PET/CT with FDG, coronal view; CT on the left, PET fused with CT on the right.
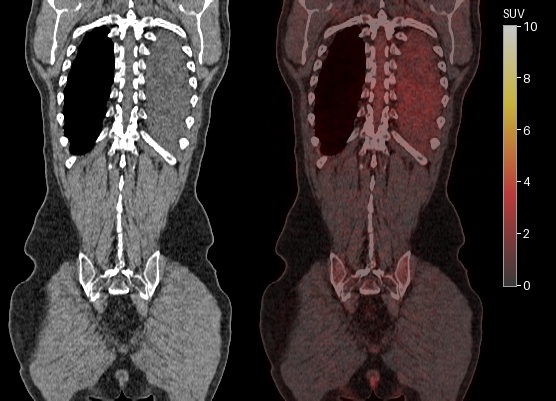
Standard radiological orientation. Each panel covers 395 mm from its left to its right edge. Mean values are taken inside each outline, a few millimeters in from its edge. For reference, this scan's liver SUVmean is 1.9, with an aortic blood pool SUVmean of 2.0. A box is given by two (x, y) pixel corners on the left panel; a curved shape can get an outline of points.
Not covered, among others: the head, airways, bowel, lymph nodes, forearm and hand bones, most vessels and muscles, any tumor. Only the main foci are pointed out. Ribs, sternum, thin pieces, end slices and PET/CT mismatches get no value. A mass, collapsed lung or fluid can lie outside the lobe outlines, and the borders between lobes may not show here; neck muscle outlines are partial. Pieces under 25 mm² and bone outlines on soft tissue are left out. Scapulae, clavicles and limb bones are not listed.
The plane lies in the back part of the trunk.
[{"structure": "right lower lobe", "location": "(62, 43)-(115, 151)", "uptake": "SUVmean 0.6, well below the liver"}, {"structure": "right upper lobe", "location": "(75, 26)-(112, 51)", "uptake": "SUVmean 0.6, well below the liver"}, {"structure": "left deep back muscles", "location": "(123, 150)-(173, 269) and (134, 0)-(153, 16)", "uptake": "SUVmean 0.6"}, {"structure": "right deep back muscles", "location": "(65, 161)-(118, 269) and (108, 0)-(127, 14)", "uptake": "SUVmean 0.6"}, {"structure": "left gluteus maximus", "location": "(134, 264)-(217, 398)", "uptake": "SUVmean 0.5"}, {"structure": "right gluteus maximus", "location": "(37, 262)-(110, 398)", "uptake": "SUVmean 0.5"}, {"structure": "left gluteus medius", "location": "(164, 257)-(168, 263)"}, {"structure": "left hip bone", "location": "(143, 251)-(158, 295)", "uptake": "SUVmean 1.3"}, {"structure": "right hip bone", "location": "(79, 253)-(94, 291)", "uptake": "SUVmean 1.2"}, {"structure": "sacrum", "location": "(89, 260)-(148, 301)", "uptake": "SUVmean 0.9"}, {"structure": "vertebrae (parts of 16 levels)", "location": "(129, 0)-(132, 6) and (127, 9)-(135, 18) and (109, 15)-(151, 31) and (120, 28)-(125, 38) and (135, 30)-(141, 38) and (119, 47)-(123, 61) and (134, 47)-(137, 55) and (133, 62)-(137, 74) and (119, 64)-(124, 76) and (120, 79)-(123, 89) and (133, 79)-(137, 89) and (117, 92)-(121, 102) and (134, 94)-(137, 102) and (113, 105)-(121, 125) and (130, 107)-(137, 125) and (108, 124)-(138, 151) and (108, 144)-(114, 156) and (132, 146)-(137, 155) and (120, 156)-(124, 168) and (108, 165)-(110, 170) and (119, 176)-(122, 188) and (116, 195)-(121, 211) and (117, 214)-(121, 231) and (117, 234)-(121, 246) and (117, 247)-(121, 258)", "uptake": "SUVmean 1.1"}, {"structure": "right ribs", "location": "outline (101, 17) (107, 17) (108, 21) (101, 23) (100, 25) (89, 27) (79, 35) (73, 36) (77, 28) (97, 21) and (108, 28)-(117, 36) and (114, 43)-(118, 51) and (67, 45)-(74, 55) and (115, 58)-(118, 68) and (62, 60)-(69, 70) and (114, 73)-(118, 81) and (59, 77)-(66, 85) and (110, 88)-(116, 96) and (57, 92)-(62, 104) and (107, 109)-(113, 115) and (56, 114)-(63, 125) and (96, 129)-(107, 141) and (61, 137)-(67, 145) and (66, 157)-(74, 168)"}, {"structure": "left ribs", "location": "outline (153, 19) (162, 19) (163, 21) (171, 22) (175, 26) (181, 28) (184, 32) (184, 36) (179, 35) (172, 29) (167, 29) (162, 25) (157, 25) (156, 23) (153, 25) and (144, 32)-(154, 38) and (139, 43)-(147, 53) and (183, 47)-(190, 55) and (138, 60)-(144, 68) and (186, 62)-(194, 70) and (139, 73)-(143, 83) and (189, 77)-(195, 89) and (138, 90)-(144, 98) and (190, 96)-(196, 106) and (139, 111)-(145, 117) and (185, 116)-(192, 128) and outline (142, 131) (160, 148) (173, 157) (174, 164) (169, 164) (152, 145) (144, 140) (141, 134) and (180, 139)-(187, 149)"}]